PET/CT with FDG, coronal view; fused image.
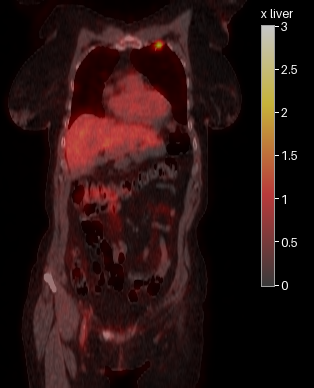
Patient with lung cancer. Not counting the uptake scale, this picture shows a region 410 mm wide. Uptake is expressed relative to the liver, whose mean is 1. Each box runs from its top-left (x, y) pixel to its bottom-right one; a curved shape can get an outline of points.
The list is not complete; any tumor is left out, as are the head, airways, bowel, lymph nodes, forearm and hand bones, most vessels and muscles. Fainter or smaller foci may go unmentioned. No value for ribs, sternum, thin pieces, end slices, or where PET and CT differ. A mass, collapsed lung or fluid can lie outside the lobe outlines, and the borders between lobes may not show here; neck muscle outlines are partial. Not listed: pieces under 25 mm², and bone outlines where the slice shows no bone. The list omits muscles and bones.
The plane lies in the front part of the trunk.
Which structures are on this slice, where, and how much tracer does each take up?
[{"structure": "gallbladder", "location": "(87, 169) to (91, 174)"}, {"structure": "liver", "location": "(67, 113) to (156, 177)", "uptake": "here 1.0 times the whole liver's mean"}, {"structure": "middle lobe of the right lung", "location": "(69, 81) to (104, 124)", "uptake": "about 0.3 x liver"}, {"structure": "upper lobe of the left lung", "location": "(132, 44) to (186, 121)", "uptake": "about 0.3 x liver"}, {"structure": "upper lobe of the right lung", "location": "(75, 50) to (118, 87)", "uptake": "about 0.3 x liver"}, {"structure": "stomach with its contents", "location": "(116, 138) to (165, 168)", "uptake": "about 0.4 x liver"}, {"structure": "heart muscle", "location": "(134, 91) to (169, 124)"}, {"structure": "right atrium", "location": "(103, 88) to (111, 96)"}, {"structure": "left ventricle", "location": "(142, 94) to (164, 121)", "uptake": "about 0.8 x liver"}, {"structure": "right ventricle", "location": "(110, 75) to (144, 124)", "uptake": "about 0.8 x liver"}, {"structure": "right external iliac or femoral artery", "location": "(80, 319) to (85, 343)"}, {"structure": "pulmonary artery", "location": "(135, 75) to (140, 80)"}]
There is a focus of increased uptake in the chest, left of the midline, next to the upper lobe of the left lung (up to 2.4 x liver), at (154, 41) to (161, 49).